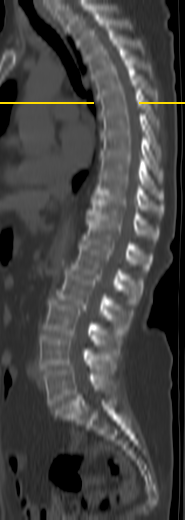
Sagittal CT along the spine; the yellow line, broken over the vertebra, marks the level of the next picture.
The slice is at T6.
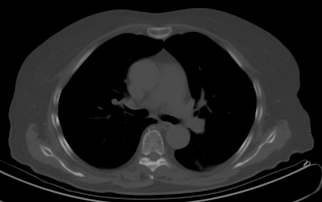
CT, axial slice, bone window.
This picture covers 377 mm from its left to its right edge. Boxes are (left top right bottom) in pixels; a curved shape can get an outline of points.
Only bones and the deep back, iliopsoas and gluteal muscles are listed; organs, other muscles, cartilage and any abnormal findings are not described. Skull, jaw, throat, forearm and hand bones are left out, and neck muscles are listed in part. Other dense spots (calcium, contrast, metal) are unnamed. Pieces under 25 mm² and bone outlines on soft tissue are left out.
[{"structure": "T6 vertebra", "location": "(142 130 163 154) and (139 158 170 170)"}, {"structure": "left 3rd rib", "location": "(229 51 241 67)"}, {"structure": "left 4th rib", "location": "(254 82 260 96)"}, {"structure": "left 5th rib", "location": "(255 107 261 121)"}, {"structure": "left 6th rib", "location": "(234 136 251 161)"}, {"structure": "right 3rd rib", "location": "(72 50 91 72)"}, {"structure": "right 4th rib", "location": "(54 89 60 104)"}, {"structure": "right 5th rib", "location": "(52 115 58 128)"}, {"structure": "right 6th rib", "location": "(59 137 72 158)"}, {"structure": "sternum", "location": "(148 27 171 38)"}, {"structure": "left scapula", "location": "(234 132 275 167)"}, {"structure": "right scapula", "location": "(41 146 83 176)"}, {"structure": "left deep back muscles", "location": "(156 167 179 180)"}, {"structure": "right deep back muscles", "location": "(126 166 148 180)"}]